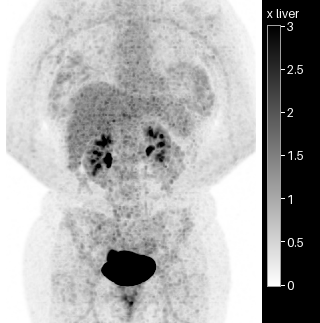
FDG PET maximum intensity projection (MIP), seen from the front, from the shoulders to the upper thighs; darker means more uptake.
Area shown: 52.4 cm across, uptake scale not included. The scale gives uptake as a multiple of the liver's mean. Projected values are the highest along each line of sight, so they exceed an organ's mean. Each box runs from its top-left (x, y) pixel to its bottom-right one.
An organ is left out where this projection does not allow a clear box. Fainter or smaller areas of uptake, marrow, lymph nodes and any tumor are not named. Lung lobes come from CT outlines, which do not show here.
Liver, (67, 82) to (164, 176), projected value about 1.4 x the liver's mean. Spleen, (142, 91) to (193, 139), projected value about 1.1 x the liver's mean. Left kidney (140, 118) to (173, 170): peak over 3 x liver, where the scale ends. Right kidney, (80, 128) to (117, 181), peak over 3 x liver, where the scale ends. Urinary bladder, (100, 251) to (156, 288), peak over 3 x liver, where the scale ends.
Further areas of uptake project over the abdomen or pelvis at (118, 249) to (140, 256), (122, 294) to (133, 307) and (106, 249) to (117, 255); brightest of these: peak over 3 x liver, where the scale ends.